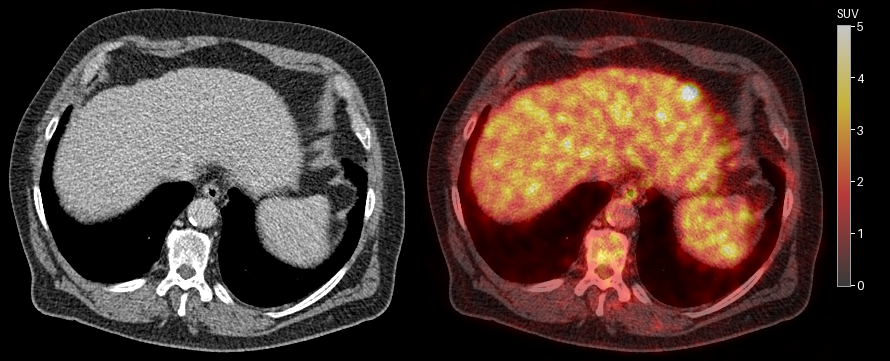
FDG PET/CT, axial view; left: CT; right: fused PET/CT.
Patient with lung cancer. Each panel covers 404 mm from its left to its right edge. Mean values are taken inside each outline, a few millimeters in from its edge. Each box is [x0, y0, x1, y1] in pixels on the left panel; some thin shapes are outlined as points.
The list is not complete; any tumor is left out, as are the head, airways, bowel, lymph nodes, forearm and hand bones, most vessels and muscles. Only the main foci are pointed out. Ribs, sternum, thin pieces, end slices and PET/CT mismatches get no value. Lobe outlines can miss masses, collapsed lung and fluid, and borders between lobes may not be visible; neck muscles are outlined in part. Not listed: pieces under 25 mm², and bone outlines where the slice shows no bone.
Level of the lung bases and upper abdomen.
Outlined structures:
Liver: [53, 66, 302, 221]; mean SUV 2.7 away from the focus
Lower lobe of the left lung: outline 344,160 360,166 366,175 362,227 349,258 325,282 292,301 256,305 238,298 221,273 221,209 229,202 229,191 234,189 246,198 255,239 269,257 293,269 312,271 325,265 337,253 349,230 350,212 360,199 358,186 347,176; mean SUV 0.5
Lower lobe of the right lung: outline 67,109 66,121 51,151 49,182 55,204 76,225 106,228 125,220 166,185 188,183 191,186 191,199 169,223 157,258 142,273 125,281 96,281 79,273 59,250 47,222 39,180 50,140; mean SUV 0.5
Spleen: [256, 195, 331, 265]; mean SUV 2.8
Stomach with its contents: [270, 174, 297, 194] and [269, 197, 280, 199]
Aorta: [187, 198, 217, 227]; mean SUV 1.8
IVC: [164, 162, 195, 181]; mean SUV 1.8
Left paraspinal muscles: [187, 294, 251, 331]; mean SUV 1.0
Right paraspinal muscles: [101, 286, 177, 318]; mean SUV 0.8
Vertebrae (parts of two levels): [156, 229, 211, 301] and [178, 295, 185, 314]; mean SUV 2.6
Right ribs: [46, 117, 57, 137] and [33, 185, 45, 225] and [107, 280, 144, 291]
Left ribs: [357, 129, 369, 147] and [366, 189, 374, 216] and outline 343,268 346,268 339,281 319,298 289,313 279,316 270,314 299,305 319,291 and [215, 285, 231, 302]
Focal uptake at the edge of the liver, at [262, 85, 280, 100]: peak above the display maximum of SUV 5.